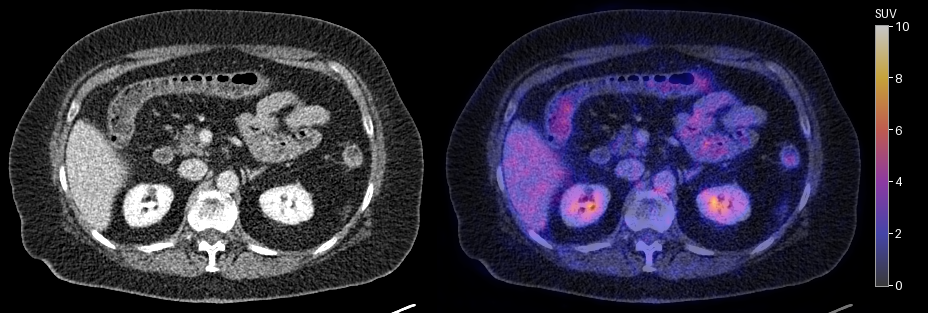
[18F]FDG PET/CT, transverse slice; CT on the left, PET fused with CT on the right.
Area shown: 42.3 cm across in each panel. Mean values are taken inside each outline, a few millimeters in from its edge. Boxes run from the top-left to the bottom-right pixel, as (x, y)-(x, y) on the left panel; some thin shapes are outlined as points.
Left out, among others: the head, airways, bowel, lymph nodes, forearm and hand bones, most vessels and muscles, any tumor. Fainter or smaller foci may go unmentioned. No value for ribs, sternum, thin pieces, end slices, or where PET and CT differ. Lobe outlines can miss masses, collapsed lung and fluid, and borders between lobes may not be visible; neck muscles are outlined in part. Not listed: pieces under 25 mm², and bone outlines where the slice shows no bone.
Abdominal level.
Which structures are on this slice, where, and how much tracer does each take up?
| Structure | Location | Uptake |
|---|---|---|
| left adrenal gland | (247, 166)-(264, 179) | - |
| left kidney | (259, 183)-(314, 224) | SUVmean 3.9 |
| right kidney | (122, 183)-(174, 225) | SUVmean 3.6 |
| liver | (67, 120)-(126, 229) | SUVmean 3.0 |
| pancreas | (178, 125)-(204, 155) | SUVmean 1.5 |
| aorta | (216, 171)-(238, 192) | SUVmean 2.6 |
| inferior vena cava | (179, 159)-(207, 179) | SUVmean 2.2 |
| left deep back muscles | (219, 250)-(290, 278) | SUVmean 1.1 |
| right deep back muscles | (131, 250)-(204, 275) | SUVmean 1.1 |
| vertebrae (parts of two levels) | (201, 191)-(220, 198) and (188, 209)-(235, 232) and (199, 242)-(223, 270) | - |
| right ribs | (68, 103)-(77, 118) and (59, 166)-(66, 188) and (91, 230)-(113, 247) and (138, 243)-(173, 252) | - |
| left ribs | (364, 116)-(372, 133) and (362, 183)-(372, 208) and (316, 237)-(337, 252) and (253, 246)-(277, 255) | - |
On PET there is increased uptake at (271, 196)-(291, 213), in or next to the left kidney (peak SUV 7.3 in this picture). Increased uptake in or close to the right kidney lies at (133, 202)-(141, 211) and (148, 198)-(161, 214); highest among them: peak SUV 6.7 in this picture.